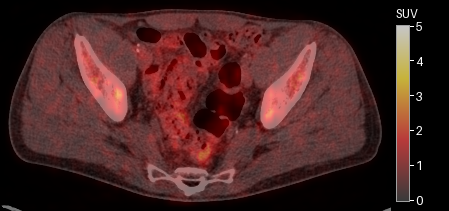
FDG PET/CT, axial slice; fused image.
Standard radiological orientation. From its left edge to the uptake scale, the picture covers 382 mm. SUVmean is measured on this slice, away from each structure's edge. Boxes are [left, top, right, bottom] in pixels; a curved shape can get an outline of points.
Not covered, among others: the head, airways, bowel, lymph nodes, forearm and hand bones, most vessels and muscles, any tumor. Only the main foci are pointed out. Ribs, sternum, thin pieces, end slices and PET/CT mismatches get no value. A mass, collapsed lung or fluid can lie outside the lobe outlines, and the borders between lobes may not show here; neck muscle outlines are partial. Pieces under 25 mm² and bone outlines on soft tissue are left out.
Pelvic level.
The left external iliac artery is at [242, 54, 250, 64]. Right external iliac artery: [136, 43, 144, 51]. Left external iliac vein at [242, 63, 251, 85]. Right external iliac vein: [137, 52, 148, 68]. Left gluteus maximus outline 349,120 356,120 362,132 361,142 353,150 283,168 247,187 234,184 240,171 274,146 308,139: SUVmean about 0.5. The right gluteus maximus is at outline 29,103 51,122 96,135 135,157 144,169 145,181 136,184 107,165 34,147 25,130 25,111, SUVmean about 0.5. Left gluteus medius, [280, 46, 356, 138], SUVmean about 0.7. The right gluteus medius is at outline 45,38 50,38 53,43 59,82 82,111 98,122 104,131 84,122 54,119 32,105 29,88 35,55, SUVmean about 0.7. Left gluteus minimus outline 323,46 332,48 324,88 302,113 291,117 289,114 313,79 317,54: SUVmean about 0.7. Right gluteus minimus outline 59,34 67,35 74,67 101,113 83,104 63,79 57,56: SUVmean about 0.6. Left iliopsoas, [251, 26, 310, 82], SUVmean about 0.7. Right iliopsoas [77, 20, 135, 79]: SUVmean about 0.6. Left ilium, [260, 43, 315, 127], SUVmean about 1.5. The right ilium is at [74, 35, 127, 121], SUVmean about 1.6. Sacrum, [146, 165, 233, 194], SUVmean about 0.7.